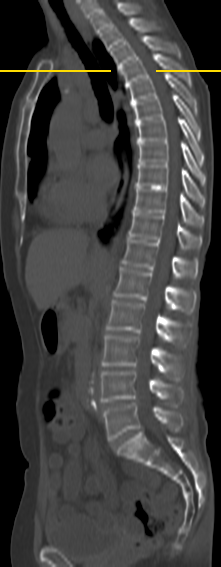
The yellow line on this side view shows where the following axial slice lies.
Level: T4.
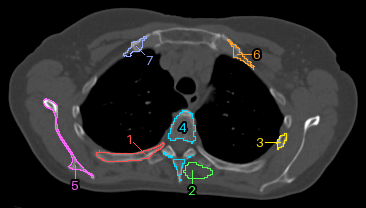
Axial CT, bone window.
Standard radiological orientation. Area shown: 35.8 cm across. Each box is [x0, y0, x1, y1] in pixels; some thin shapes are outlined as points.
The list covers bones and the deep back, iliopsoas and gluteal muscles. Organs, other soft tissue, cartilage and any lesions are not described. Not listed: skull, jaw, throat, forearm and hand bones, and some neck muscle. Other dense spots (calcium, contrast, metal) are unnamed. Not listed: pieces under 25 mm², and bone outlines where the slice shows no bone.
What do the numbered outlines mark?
1: right 5th rib
2: left deep back muscles
3: left 4th rib
4: T4 vertebra
5: right scapula
6: left 1st rib
7: right 1st rib
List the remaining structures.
Part of T5: [148, 155, 162, 163] and [162, 145, 175, 155] and [183, 148, 195, 157] and [197, 159, 209, 166]
Left 2nd rib: [270, 88, 284, 104]
Left 3rd rib: [284, 116, 290, 127]
Left 5th rib: outline 197,146 210,156 230,164 264,161 255,171 223,169 212,164 197,150
Right 2nd rib: [82, 78, 96, 92]
Right 3rd rib: [73, 105, 78, 117]
Right 4th rib: [74, 124, 84, 138]
Sternum: [159, 27, 214, 45]
Left scapula: outline 316,115 319,116 318,123 307,129 302,148 288,170 292,180 277,181 260,189 263,184 275,179 292,160 302,141 304,122
Right deep back muscles: [143, 161, 175, 178]